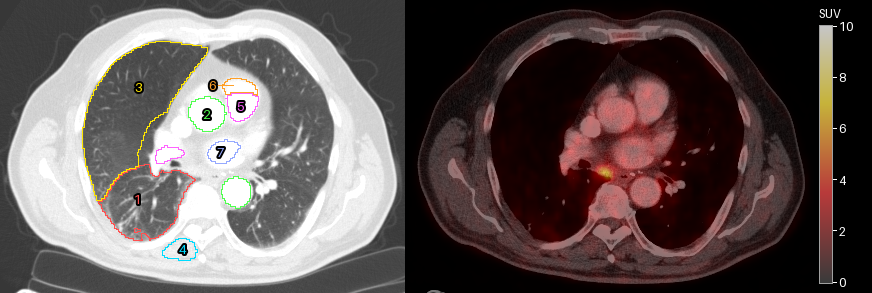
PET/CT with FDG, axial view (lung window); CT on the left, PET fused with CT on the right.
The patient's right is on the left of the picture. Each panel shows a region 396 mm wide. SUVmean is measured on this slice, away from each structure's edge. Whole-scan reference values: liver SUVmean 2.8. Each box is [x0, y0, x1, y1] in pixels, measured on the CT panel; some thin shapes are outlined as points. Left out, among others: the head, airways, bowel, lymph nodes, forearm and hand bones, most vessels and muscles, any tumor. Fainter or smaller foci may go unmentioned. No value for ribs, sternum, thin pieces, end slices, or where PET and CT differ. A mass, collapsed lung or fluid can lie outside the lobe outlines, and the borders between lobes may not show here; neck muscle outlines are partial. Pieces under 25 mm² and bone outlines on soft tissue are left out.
The slice passes through the chest.
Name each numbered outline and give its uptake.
1: right lower lobe, SUVmean 0.9, well below the liver
2: aorta, SUVmean 2.1, below the liver
3: right upper lobe, SUVmean 0.4, well below the liver
4: right deep back muscles, SUVmean 0.9
5: pulmonary artery, SUVmean 2.1, below the liver
6: right ventricular outflow tract at its junction with the pulmonary artery
7: left atrium, SUVmean 1.6, below the liver
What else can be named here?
Left lower lobe: [227, 179, 317, 248]; SUVmean 0.8, well below the liver
Right middle lobe: outline 164,113 166,115 163,121 154,132 154,146 147,156 149,163 139,164 138,153 145,133 151,122
Left upper lobe: [213, 38, 334, 194]; SUVmean 0.6, well below the liver
Left deep back muscles: [207, 241, 241, 263]; SUVmean 0.8
Left scapula: outline 362,176 364,177 363,190 346,202 338,219 321,233 309,236 314,231 328,226 337,217 343,207 346,194 359,185
Right scapula: outline 42,160 46,161 54,178 65,191 65,202 69,209 74,214 85,218 92,230 68,211 64,205 61,189 53,180 41,174 39,164
Sternum: [198, 26, 239, 41]
Vertebrae (parts of three levels): [182, 185, 221, 218] and [187, 224, 200, 231] and [207, 225, 220, 232] and [184, 229, 221, 249] and [199, 255, 204, 261]; SUVmean 1.4
Right ribs: [98, 42, 132, 80] and [74, 102, 84, 132] and [79, 161, 92, 209] and outline 180,215 186,218 186,223 170,240 154,247 136,248 134,246 147,244 165,236 177,225
Left ribs: [295, 51, 318, 80] and [330, 99, 340, 126] and [328, 145, 337, 172] and outline 322,192 323,200 311,228 286,254 245,254 231,244 219,223 225,214 231,231 251,249 263,252 281,250 298,237 299,229
A focus of increased uptake lies in the chest, near the midline, next to the right lower lobe, at [188, 166, 204, 179]; peak SUV 6.7 in this picture.